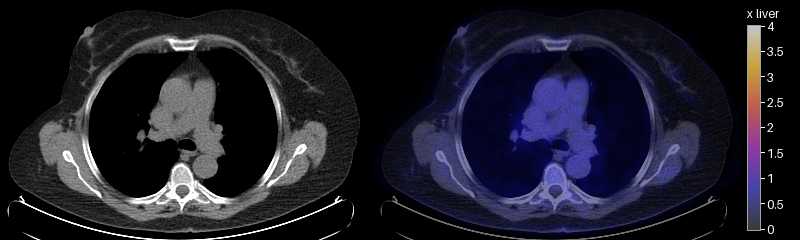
18F-FDG PET/CT, transverse slice; left: CT; right: fused PET/CT.
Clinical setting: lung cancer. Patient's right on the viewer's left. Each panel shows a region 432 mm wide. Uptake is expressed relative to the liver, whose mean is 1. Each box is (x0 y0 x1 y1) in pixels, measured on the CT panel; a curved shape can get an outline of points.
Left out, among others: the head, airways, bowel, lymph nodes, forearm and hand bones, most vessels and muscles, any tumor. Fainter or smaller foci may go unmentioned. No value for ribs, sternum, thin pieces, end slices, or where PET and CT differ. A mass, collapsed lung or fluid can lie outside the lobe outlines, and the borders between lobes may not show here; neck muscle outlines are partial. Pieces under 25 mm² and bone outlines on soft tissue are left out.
The slice passes through the chest.
The left lower lobe is at (204 162 259 196), mean uptake 0.4 times the liver's. The right lower lobe is at outline 170,152 177,152 178,156 169,167 165,183 157,191 145,196 131,196 143,188 166,164. The left upper lobe is at (198 49 276 175), mean uptake 0.2 times the liver's. The right upper lobe is at (89 53 187 194), mean uptake 0.3 times the liver's. Aorta (160 79 188 111) and (193 154 218 178): mean uptake 0.8 times the liver's. Pulmonary artery outline 202,80 209,81 213,86 207,124 221,147 220,152 214,156 199,146 192,129 163,137 156,135 164,131 184,111 193,86: mean uptake 0.7 times the liver's. Left deep back muscles: (187 201 215 212). Right deep back muscles: (149 201 177 212). The left scapula is at (268 144 305 185). Right scapula at (63 151 100 195). Sternum at (171 39 196 50). Vertebrae (parts of two levels): outline 177,165 188,168 193,189 208,202 201,202 193,197 184,198 190,191 185,184 174,188 179,198 170,198 164,203 156,202 170,191 171,173 and (178 199 187 209). Right ribs at (86 81 102 112) and (83 140 98 178) and outline 168,182 170,185 169,188 156,200 139,203 131,201 135,198 148,197 157,193. Left ribs at (269 85 280 119) and (261 153 278 185) and outline 195,181 215,196 230,200 224,202 211,200 195,187.